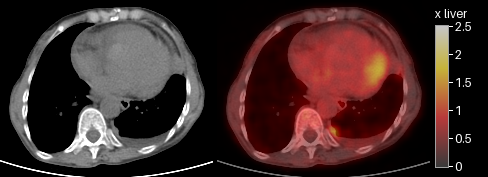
FDG PET/CT, axial slice; CT on the left, PET fused with CT on the right.
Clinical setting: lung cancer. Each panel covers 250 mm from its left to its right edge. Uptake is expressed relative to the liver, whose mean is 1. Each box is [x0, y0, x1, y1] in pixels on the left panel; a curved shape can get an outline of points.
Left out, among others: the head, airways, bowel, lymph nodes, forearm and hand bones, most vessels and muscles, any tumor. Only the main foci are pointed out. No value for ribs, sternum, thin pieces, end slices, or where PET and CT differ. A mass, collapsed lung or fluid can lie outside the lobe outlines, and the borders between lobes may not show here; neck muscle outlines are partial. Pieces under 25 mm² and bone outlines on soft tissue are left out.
Chest.
[{"structure": "lower lobe of the left lung", "location": "[114, 75, 185, 137]", "uptake": "about 0.3 x liver"}, {"structure": "lower lobe of the right lung", "location": "[27, 78, 89, 152]", "uptake": "about 0.3 x liver"}, {"structure": "middle lobe of the right lung", "location": "[31, 23, 90, 83]", "uptake": "about 0.2 x liver"}, {"structure": "heart muscle", "location": "[125, 44, 168, 94]"}, {"structure": "left atrium", "location": "[92, 71, 136, 93]", "uptake": "about 0.8 x liver"}, {"structure": "right atrium", "location": "[71, 39, 103, 78]", "uptake": "about 0.7 x liver"}, {"structure": "left ventricle", "location": "[116, 54, 157, 87]", "uptake": "about 0.8 x liver"}, {"structure": "right ventricle", "location": "[96, 25, 154, 51]", "uptake": "about 0.7 x liver"}, {"structure": "aorta", "location": "[100, 97, 120, 116]", "uptake": "about 0.8 x liver"}, {"structure": "left paraspinal muscles", "location": "[98, 148, 132, 161]", "uptake": "about 0.3 x liver"}, {"structure": "right paraspinal muscles", "location": "[64, 149, 90, 164]"}, {"structure": "sternum", "location": "[111, 15, 117, 20]"}, {"structure": "vertebrae (parts of two levels)", "location": "[74, 108, 112, 153] and [90, 147, 98, 157]", "uptake": "about 0.9 x liver"}, {"structure": "right ribs", "location": "[50, 28, 61, 39] and [28, 71, 32, 83] and [23, 90, 27, 102] and [22, 105, 26, 118] and [25, 126, 30, 140] and [64, 134, 78, 152] and [37, 152, 51, 158]"}, {"structure": "left ribs", "location": "[186, 76, 190, 94] and [183, 101, 189, 112] and [177, 114, 183, 126] and [165, 127, 175, 141] and [108, 131, 123, 147] and [139, 144, 158, 152]"}]